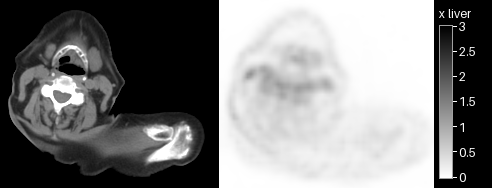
FDG PET/CT, transverse slice; left: CT; right: PET, darker meaning more uptake.
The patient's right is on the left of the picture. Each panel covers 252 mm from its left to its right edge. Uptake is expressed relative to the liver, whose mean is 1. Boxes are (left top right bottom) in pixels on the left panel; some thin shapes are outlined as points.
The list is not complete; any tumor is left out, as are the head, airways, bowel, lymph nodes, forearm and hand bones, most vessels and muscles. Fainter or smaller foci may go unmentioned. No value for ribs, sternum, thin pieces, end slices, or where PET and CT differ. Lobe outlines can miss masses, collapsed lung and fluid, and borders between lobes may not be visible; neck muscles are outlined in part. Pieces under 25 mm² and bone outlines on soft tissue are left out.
Middle of the neck.
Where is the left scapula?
At (152 127 189 159).
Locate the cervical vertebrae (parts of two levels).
At (59 76 71 82) and outline 55,79 63,85 74,83 74,92 82,94 82,101 63,105 57,112 52,99 42,94 42,87 51,86.
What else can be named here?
Left clavicle: (148 128 172 139)